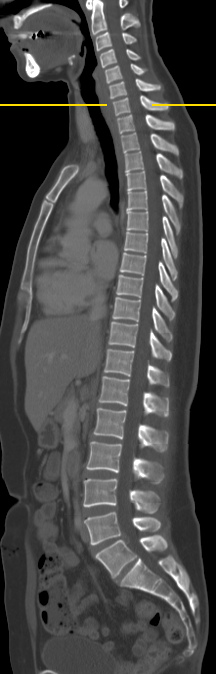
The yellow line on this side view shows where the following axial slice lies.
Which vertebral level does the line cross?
Level: C7.
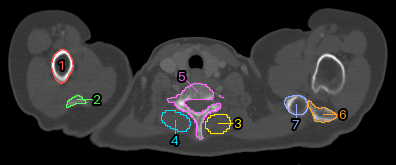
Transverse CT slice, bone window.
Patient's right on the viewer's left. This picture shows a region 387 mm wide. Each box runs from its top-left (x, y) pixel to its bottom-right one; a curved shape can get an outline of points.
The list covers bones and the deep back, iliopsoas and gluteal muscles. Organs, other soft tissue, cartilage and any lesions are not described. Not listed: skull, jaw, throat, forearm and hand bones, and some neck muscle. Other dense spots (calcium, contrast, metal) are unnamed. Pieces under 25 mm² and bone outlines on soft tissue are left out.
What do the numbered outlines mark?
1: right humerus
2: right scapula
3: left paraspinal muscles (part)
4: right paraspinal muscles (part)
5: C7
6: left scapula
7: left clavicle
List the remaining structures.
Left humerus: (310, 53) to (345, 95)